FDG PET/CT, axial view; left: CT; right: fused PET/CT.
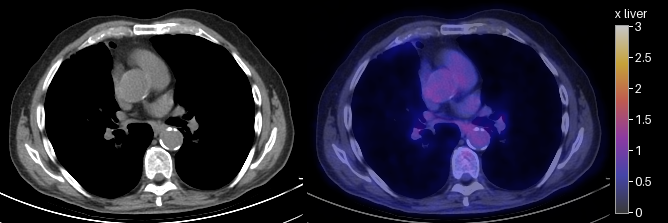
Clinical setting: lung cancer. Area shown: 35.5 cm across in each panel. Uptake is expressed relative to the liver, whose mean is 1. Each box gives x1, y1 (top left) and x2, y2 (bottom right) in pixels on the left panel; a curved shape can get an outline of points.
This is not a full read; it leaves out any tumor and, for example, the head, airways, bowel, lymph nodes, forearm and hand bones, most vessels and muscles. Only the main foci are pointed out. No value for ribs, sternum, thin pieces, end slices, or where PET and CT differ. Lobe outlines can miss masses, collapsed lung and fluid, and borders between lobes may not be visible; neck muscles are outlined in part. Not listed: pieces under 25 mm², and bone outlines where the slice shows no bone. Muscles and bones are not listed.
Thoracic level.
Left lower lobe x1=175 y1=115 x2=254 y2=188: mean uptake 0.2 times the liver's. Right lower lobe x1=55 y1=124 x2=152 y2=197: mean uptake 0.2 times the liver's. Right middle lobe x1=45 y1=72 x2=118 y2=150: mean uptake 0.2 times the liver's. The left upper lobe is at x1=151 y1=34 x2=254 y2=122, mean uptake 0.1 times the liver's. Right upper lobe at x1=57 y1=47 x2=110 y2=73. Right atrium at x1=112 y1=71 x2=117 y2=86. The aorta is at x1=120 y1=70 x2=149 y2=101 and x1=160 y1=128 x2=183 y2=149, mean uptake 0.8 times the liver's. Junction of the right ventricular outflow tract and the main pulmonary artery, x1=133 y1=51 x2=168 y2=88, mean uptake 0.8 times the liver's. The pulmonary artery is at x1=189 y1=121 x2=197 y2=131.